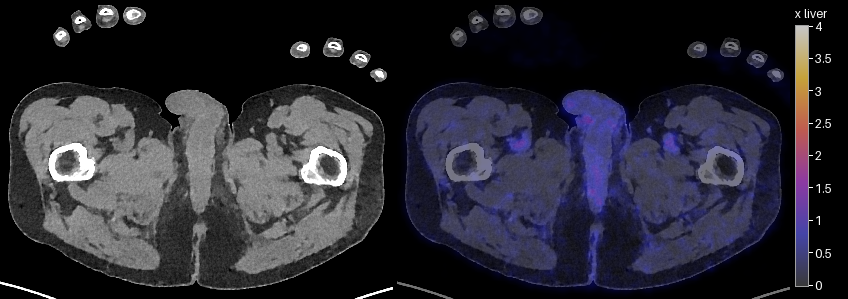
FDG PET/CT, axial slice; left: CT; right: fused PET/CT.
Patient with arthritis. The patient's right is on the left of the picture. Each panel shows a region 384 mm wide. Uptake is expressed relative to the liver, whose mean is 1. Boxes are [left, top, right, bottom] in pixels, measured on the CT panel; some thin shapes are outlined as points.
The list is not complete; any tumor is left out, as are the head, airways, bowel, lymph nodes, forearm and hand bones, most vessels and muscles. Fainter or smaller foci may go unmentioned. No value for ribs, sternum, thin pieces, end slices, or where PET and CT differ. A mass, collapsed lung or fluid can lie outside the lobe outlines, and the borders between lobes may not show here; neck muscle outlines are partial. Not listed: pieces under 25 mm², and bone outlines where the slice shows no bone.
Upper thighs.
| Structure | Location | Uptake |
|---|---|---|
| left gluteus maximus | [242, 200, 352, 271] | mean uptake 0.3 times the liver's |
| right gluteus maximus | [45, 203, 155, 267] | mean uptake 0.2 times the liver's |
| left iliopsoas | [298, 152, 303, 157] | - |
| left femur | [301, 145, 347, 185] | mean uptake 0.1 times the liver's |
| right femur | [48, 142, 95, 181] | mean uptake 0.2 times the liver's |